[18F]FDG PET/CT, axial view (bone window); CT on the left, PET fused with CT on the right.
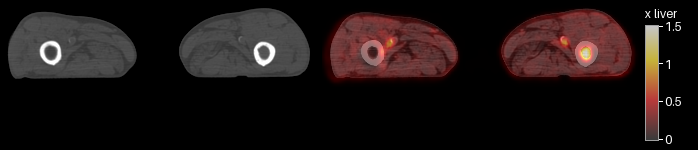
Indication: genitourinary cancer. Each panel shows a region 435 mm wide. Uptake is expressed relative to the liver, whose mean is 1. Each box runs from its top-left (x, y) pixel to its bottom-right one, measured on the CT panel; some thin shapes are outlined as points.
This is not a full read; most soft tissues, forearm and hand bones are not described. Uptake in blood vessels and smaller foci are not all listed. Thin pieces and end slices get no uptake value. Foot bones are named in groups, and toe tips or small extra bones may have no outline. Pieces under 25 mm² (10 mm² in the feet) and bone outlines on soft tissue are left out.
The slice passes through the thighs.
[{"structure": "left femur", "location": "(253, 41) to (275, 66)"}, {"structure": "right femur", "location": "(39, 40) to (61, 65)", "uptake": "mean uptake 0.2 times the liver's"}]
A focus of increased uptake lies in the left femur, at (259, 47) to (268, 59); peak above 1.5 times the liver's mean, the top of the scale. A blood vessel, other physiologic uptake, inflammation or a lesion can look like this.